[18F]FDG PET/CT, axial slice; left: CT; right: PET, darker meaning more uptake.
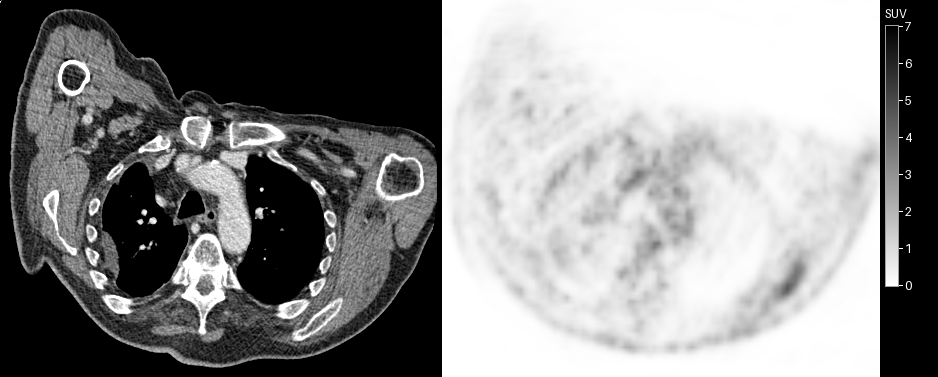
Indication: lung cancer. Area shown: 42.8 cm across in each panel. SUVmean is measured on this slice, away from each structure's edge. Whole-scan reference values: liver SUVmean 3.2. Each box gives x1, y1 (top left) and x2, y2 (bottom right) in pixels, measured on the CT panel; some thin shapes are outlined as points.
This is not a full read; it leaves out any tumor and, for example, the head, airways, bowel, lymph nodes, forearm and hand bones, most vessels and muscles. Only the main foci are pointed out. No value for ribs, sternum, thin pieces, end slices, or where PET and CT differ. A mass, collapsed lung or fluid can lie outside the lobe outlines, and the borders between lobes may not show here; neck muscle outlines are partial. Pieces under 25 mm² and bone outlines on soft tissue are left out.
The slice passes through the chest.
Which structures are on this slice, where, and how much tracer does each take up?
On this slice:
Left lower lobe: x1=238 y1=236 x2=317 y2=302; SUVmean about 0.2, well below the liver
Right lower lobe: x1=117 y1=243 x2=185 y2=295; SUVmean about 0.5, well below the liver
Left upper lobe: x1=246 y1=156 x2=322 y2=258; SUVmean about 0.5, well below the liver
Right upper lobe: x1=103 y1=163 x2=186 y2=252; SUVmean about 0.8, well below the liver
Aorta: x1=189 y1=162 x2=251 y2=252; SUVmean about 2.1, below the liver
Left deep back muscles: x1=209 y1=306 x2=246 y2=333; SUVmean about 0.4
Right deep back muscles: x1=160 y1=303 x2=197 y2=329; SUVmean about 0.6
Left clavicle: x1=230 y1=123 x2=283 y2=146; SUVmean about 1.4
Right clavicle: x1=181 y1=117 x2=209 y2=146; SUVmean about 1.0
Left humerus: x1=376 y1=153 x2=423 y2=200; SUVmean about 1.0
Right humerus: x1=58 y1=60 x2=89 y2=95; SUVmean about 0.5
Left scapula: outline 339,298 341,301 337,311 325,324 302,339 295,337 295,332 305,327 315,314; SUVmean about 1.6
Right scapula: outline 53,190 58,192 56,209 58,235 75,249 74,253 71,253 58,239 55,225 44,208 44,199; SUVmean about 1.4
Vertebrae (parts of three levels): x1=201 y1=234 x2=213 y2=236 and x1=184 y1=236 x2=226 y2=273 and outline 190,270 220,274 223,299 215,302 206,313 203,333 198,330 201,319 197,305 181,296 189,287 184,280; SUVmean about 1.8
Right ribs: x1=140 y1=137 x2=160 y2=152 and x1=107 y1=165 x2=122 y2=179 and x1=89 y1=199 x2=99 y2=215 and x1=87 y1=225 x2=96 y2=241 and x1=86 y1=248 x2=97 y2=264 and x1=92 y1=271 x2=106 y2=289 and x1=106 y1=296 x2=131 y2=312
Left ribs: x1=267 y1=151 x2=296 y2=170 and x1=312 y1=180 x2=325 y2=193 and x1=324 y1=211 x2=334 y2=227 and x1=326 y1=234 x2=334 y2=250 and x1=320 y1=257 x2=330 y2=273 and x1=309 y1=279 x2=323 y2=295 and x1=277 y1=300 x2=306 y2=318